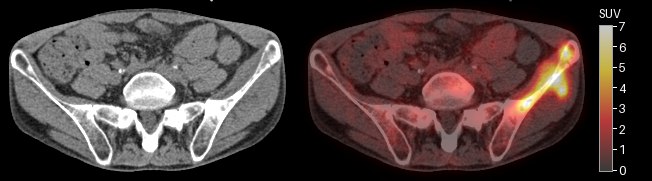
18F-FDG PET/CT, axial slice; left: CT; right: fused PET/CT.
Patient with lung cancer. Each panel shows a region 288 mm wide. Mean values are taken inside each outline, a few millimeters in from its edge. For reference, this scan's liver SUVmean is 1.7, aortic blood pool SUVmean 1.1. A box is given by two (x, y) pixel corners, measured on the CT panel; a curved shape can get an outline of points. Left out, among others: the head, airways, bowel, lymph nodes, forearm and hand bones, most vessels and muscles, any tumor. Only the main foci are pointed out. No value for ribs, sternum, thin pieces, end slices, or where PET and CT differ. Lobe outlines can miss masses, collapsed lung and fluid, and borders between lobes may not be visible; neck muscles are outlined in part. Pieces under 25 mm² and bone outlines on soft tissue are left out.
The slice passes through the pelvis.
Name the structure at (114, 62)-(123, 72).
Right iliac artery.
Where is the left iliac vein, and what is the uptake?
At (157, 62)-(183, 81); SUVmean 1.2, below the liver.
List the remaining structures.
Right psoas: (73, 65)-(113, 95); SUVmean 0.7
Left gluteus maximus: (215, 134)-(243, 150)
Sacrum: outline (190, 102) (204, 104) (203, 112) (181, 127) (164, 124) (152, 150) (145, 149) (142, 136) (132, 121) (124, 127) (115, 127) (93, 114) (93, 105) (126, 108) (130, 104) (166, 104) (134, 110) (144, 132) (152, 135) (164, 120) (168, 108); SUVmean 1.4
Right iliacus: (41, 76)-(82, 102)
Left ilium: outline (271, 39) (278, 42) (280, 58) (235, 102) (218, 127) (209, 150) (200, 161) (194, 161) (190, 144) (204, 120) (207, 102) (223, 101) (237, 93) (256, 71); SUVmean 1.4 outside the foci
Right iliac vein: (112, 71)-(120, 82)
Right gluteus maximus: (49, 131)-(85, 152)
Left deep back muscles: (157, 136)-(185, 164); SUVmean 0.5
Left gluteus medius: outline (272, 66) (277, 66) (277, 88) (270, 107) (239, 132) (221, 135) (224, 123) (241, 100) (251, 94) (259, 100) (269, 96); SUVmean 0.8
Right gluteus medius: outline (15, 76) (22, 77) (46, 102) (71, 120) (82, 136) (69, 135) (33, 116) (18, 98); SUVmean 0.7
Right ilium: outline (13, 49) (25, 53) (35, 75) (56, 98) (69, 104) (91, 105) (92, 118) (112, 150) (109, 163) (98, 163) (75, 121) (34, 81) (12, 66) (10, 56); SUVmean 1.1
Right deep back muscles: (115, 134)-(145, 164); SUVmean 0.6
Vertebra: (122, 73)-(175, 101); SUVmean 2.0
Left psoas: (183, 60)-(222, 88); SUVmean 0.7
Left iliopsoas: (214, 68)-(238, 96)
Left iliac artery: (174, 57)-(182, 68)
A focus of increased uptake lies at the edge of the left ilium, at (218, 64)-(268, 111); peak above SUV 7, the top of the scale. Focal uptake at the edge of the left ilium, at (260, 45)-(272, 63): peak SUV 6.9 in this picture.